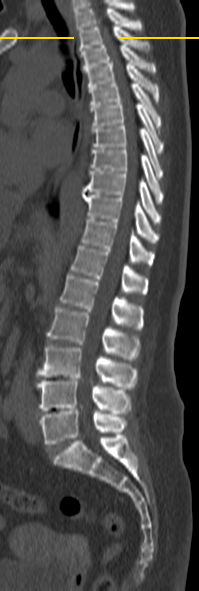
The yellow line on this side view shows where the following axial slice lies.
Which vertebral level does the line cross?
The line runs through the body of T2.
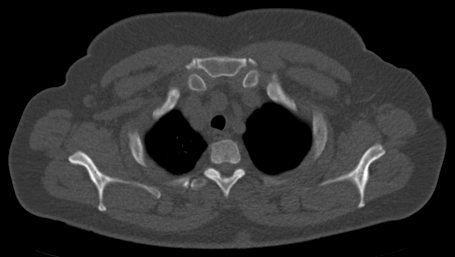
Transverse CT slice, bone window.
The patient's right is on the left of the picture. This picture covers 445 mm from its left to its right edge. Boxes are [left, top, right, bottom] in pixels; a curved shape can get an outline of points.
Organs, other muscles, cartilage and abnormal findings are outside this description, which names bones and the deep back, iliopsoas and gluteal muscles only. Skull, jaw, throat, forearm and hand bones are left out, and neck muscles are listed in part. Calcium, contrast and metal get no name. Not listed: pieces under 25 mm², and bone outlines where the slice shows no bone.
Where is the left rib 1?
At [267, 83, 297, 110].
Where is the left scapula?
Outline 374,144 380,144 384,153 368,167 364,203 358,206 359,192 352,182 325,183 349,171.
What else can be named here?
Right rib 2: [130, 132, 144, 165]
Left paraspinal muscles: [232, 180, 264, 208]
Right rib 3: [173, 177, 190, 185]
Part of T3: [192, 178, 204, 187] and [207, 169, 218, 173]
Right rib 1: [153, 89, 178, 119]
Sternum: [196, 56, 248, 77]
Right paraspinal muscles: [187, 183, 221, 210]
Left clavicle: [242, 69, 260, 87]
Left rib 2: [313, 115, 326, 159]
T2: [212, 140, 240, 162] and outline 205,171 208,174 218,174 221,177 231,177 239,171 243,171 244,174 225,194 214,179 205,176
Right clavicle: [185, 73, 205, 90]
Right scapula: outline 78,150 87,154 102,172 156,188 158,195 140,186 114,182 104,189 106,208 100,210 98,191 87,170 69,161